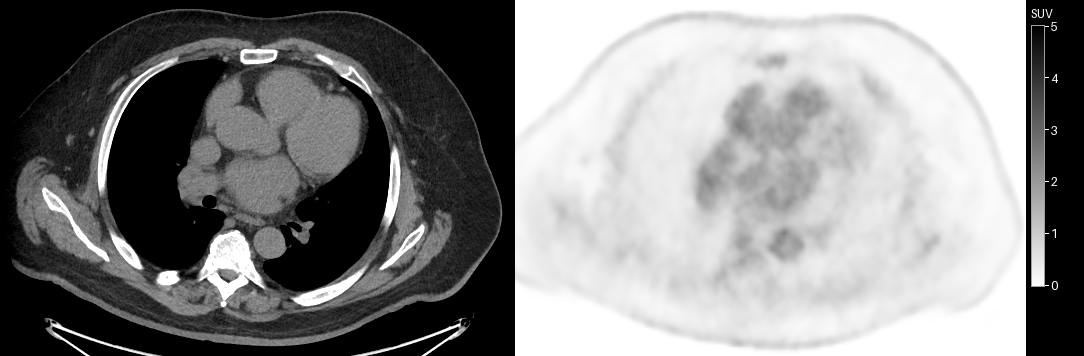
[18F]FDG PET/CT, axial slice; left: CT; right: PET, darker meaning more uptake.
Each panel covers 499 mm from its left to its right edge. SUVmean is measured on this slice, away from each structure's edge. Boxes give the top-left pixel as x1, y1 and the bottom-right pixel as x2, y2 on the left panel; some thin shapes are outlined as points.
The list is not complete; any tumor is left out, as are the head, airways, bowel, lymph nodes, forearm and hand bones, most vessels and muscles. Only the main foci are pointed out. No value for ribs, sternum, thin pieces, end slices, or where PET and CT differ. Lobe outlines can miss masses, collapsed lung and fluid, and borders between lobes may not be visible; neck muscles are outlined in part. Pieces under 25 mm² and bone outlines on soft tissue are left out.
Chest.
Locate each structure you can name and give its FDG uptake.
Outlined structures:
- Left lower lobe: x1=264 y1=222 x2=376 y2=290; SUVmean 0.6
- Right lower lobe: x1=123 y1=205 x2=223 y2=270; SUVmean 0.6
- Right middle lobe: outline 214,77 216,81 203,97 186,145 181,99 194,83
- Left upper lobe: outline 343,80 353,83 370,97 387,136 390,159 387,199 376,230 333,221 303,221 297,213 300,203 311,199 318,189 336,179 365,151 372,125 371,109 363,97; SUVmean 0.6
- Right upper lobe: x1=107 y1=60 x2=223 y2=231; SUVmean 0.4
- Myocardium: x1=283 y1=96 x2=359 y2=177; SUVmean 1.1
- Left atrium: x1=229 y1=158 x2=296 y2=205; SUVmean 1.7
- Right atrium: x1=206 y1=88 x2=231 y2=123; SUVmean 1.5
- Left ventricle: x1=301 y1=109 x2=343 y2=163; SUVmean 1.2
- Right ventricle: x1=254 y1=69 x2=320 y2=125; SUVmean 1.4
- Aorta: x1=217 y1=106 x2=273 y2=151 and x1=254 y1=226 x2=285 y2=258; SUVmean 1.9
- Pulmonary artery: x1=187 y1=174 x2=216 y2=196; SUVmean 1.9
- Left deep back muscles: x1=231 y1=289 x2=273 y2=313; SUVmean 0.7
- Right deep back muscles: x1=176 y1=284 x2=218 y2=306; SUVmean 0.7
- Left scapula: outline 422,225 423,231 420,237 393,262 381,268 397,252 406,238
- Right scapula: outline 44,189 60,199 82,233 108,259 88,247 77,235 66,215 49,207 43,195; SUVmean 0.7
- Sternum: x1=239 y1=49 x2=276 y2=63
- Vertebrae (parts of two levels): x1=210 y1=232 x2=249 y2=270 and x1=211 y1=274 x2=227 y2=285 and x1=209 y1=277 x2=246 y2=298 and x1=229 y1=277 x2=245 y2=285; SUVmean 1.4
- Right ribs: outline 169,61 139,86 122,111 111,140 100,193 98,159 103,135 115,106 138,77 and outline 113,237 133,251 141,266 140,269 125,259 117,248 and x1=200 y1=260 x2=211 y2=278 and x1=159 y1=271 x2=178 y2=284
- Left ribs: x1=344 y1=69 x2=371 y2=95 and x1=384 y1=152 x2=398 y2=225 and x1=246 y1=264 x2=263 y2=286 and outline 359,273 350,285 323,301 305,305 292,299 334,287